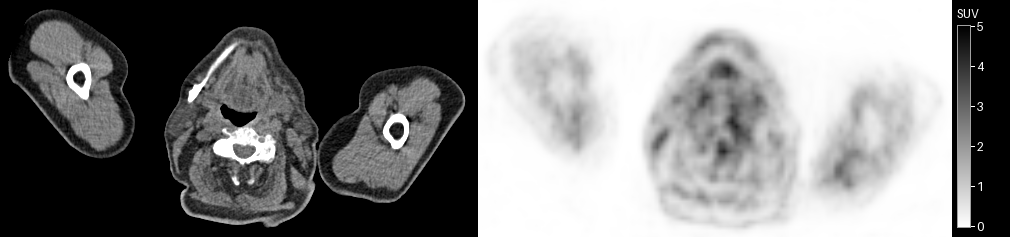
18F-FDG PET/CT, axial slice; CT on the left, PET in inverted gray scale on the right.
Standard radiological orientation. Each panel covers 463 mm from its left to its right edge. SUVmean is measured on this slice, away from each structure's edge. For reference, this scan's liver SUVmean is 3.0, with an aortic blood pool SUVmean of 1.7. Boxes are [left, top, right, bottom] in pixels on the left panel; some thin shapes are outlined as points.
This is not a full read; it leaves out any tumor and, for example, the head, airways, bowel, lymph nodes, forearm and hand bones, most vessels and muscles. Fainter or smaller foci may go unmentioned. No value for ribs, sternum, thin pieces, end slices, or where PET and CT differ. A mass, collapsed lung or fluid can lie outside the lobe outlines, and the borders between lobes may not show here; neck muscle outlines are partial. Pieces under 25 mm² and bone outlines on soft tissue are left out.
Upper neck.
[{"structure": "left humerus", "location": "[384, 113, 408, 148]", "uptake": "SUVmean 0.6"}, {"structure": "right humerus", "location": "[67, 62, 90, 99]", "uptake": "SUVmean 0.8"}, {"structure": "cervical vertebra", "location": "[214, 128, 274, 164]", "uptake": "SUVmean 2.2"}]
There is a focus of increased uptake in the upper neck, left of the midline, next to the spine (peak SUV 4.4 in this picture), at [252, 119, 259, 128].